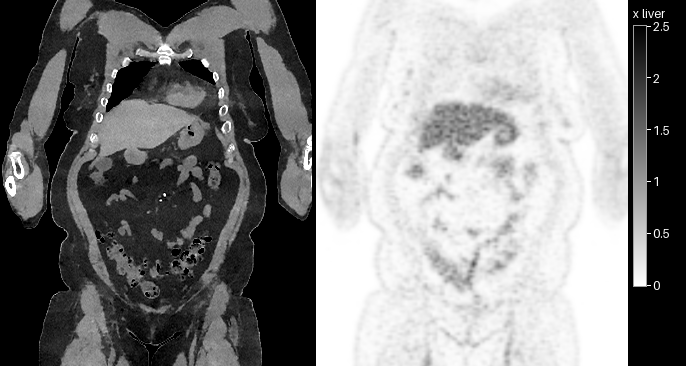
FDG PET/CT, coronal view; left: CT; right: PET, darker meaning more uptake.
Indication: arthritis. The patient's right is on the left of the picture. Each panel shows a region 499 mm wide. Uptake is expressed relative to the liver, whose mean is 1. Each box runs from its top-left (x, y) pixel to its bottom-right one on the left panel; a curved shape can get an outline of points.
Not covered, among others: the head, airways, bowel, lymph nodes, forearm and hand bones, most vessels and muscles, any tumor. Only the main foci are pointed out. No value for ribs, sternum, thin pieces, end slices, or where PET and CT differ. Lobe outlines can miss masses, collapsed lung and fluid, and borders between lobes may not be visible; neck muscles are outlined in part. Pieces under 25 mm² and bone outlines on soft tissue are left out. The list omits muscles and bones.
The plane lies in the front part of the trunk.
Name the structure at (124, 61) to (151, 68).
Upper lobe of the right lung.
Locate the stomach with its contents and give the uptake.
At (178, 120) to (204, 148) and (126, 147) to (146, 163); about 1.0 x liver.
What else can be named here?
Liver: (90, 99) to (196, 166); mean uptake on this slice 1.1 times the whole liver's mean
Middle lobe of the right lung: (107, 69) to (148, 109); about 0.2 x liver
Right ventricle: (166, 80) to (204, 108); about 0.5 x liver
Gallbladder: (95, 156) to (111, 169); about 0.5 x liver
Upper lobe of the left lung: (180, 59) to (213, 81)